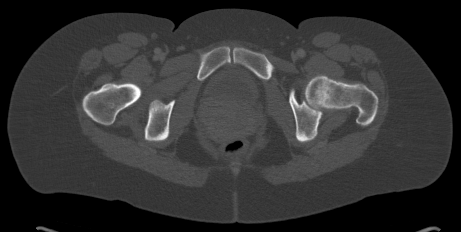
Transverse CT slice, bone window.
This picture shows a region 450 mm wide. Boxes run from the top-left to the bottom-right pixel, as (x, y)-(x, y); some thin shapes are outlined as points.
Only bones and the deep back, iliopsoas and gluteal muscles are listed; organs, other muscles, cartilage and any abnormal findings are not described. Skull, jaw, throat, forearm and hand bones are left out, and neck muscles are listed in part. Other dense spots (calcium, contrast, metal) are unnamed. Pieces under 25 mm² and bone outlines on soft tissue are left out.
The slice passes through the pelvis.
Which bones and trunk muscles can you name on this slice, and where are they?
Labeled structures:
Left acetabulum and ischium: (289, 89)-(322, 142)
Left pubic bone: (234, 48)-(273, 79)
Right ischium: (144, 100)-(174, 140)
Right pubic bone: (197, 46)-(230, 80)
Left femur: (305, 75)-(378, 125)
Right femur: (83, 82)-(141, 124)
Left gluteus maximus: (266, 129)-(374, 184)
Right gluteus maximus: outline (87, 126) (168, 155) (202, 172) (203, 181) (197, 185) (181, 184) (118, 161) (94, 144) (87, 136)
Left iliopsoas: (306, 54)-(345, 77)
Right iliopsoas: (124, 57)-(149, 77)